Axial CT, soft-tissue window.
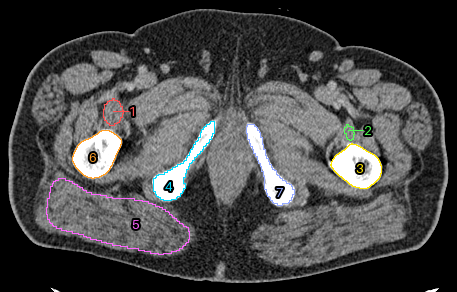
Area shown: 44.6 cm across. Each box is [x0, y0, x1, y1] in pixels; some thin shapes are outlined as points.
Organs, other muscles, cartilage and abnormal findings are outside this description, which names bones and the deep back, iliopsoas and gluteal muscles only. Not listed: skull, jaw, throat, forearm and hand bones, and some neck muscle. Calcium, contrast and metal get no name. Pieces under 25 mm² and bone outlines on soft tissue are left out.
Pelvis.
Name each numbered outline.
1: right iliopsoas muscle
2: left iliopsoas muscle
3: left femur
4: right ischiopubic ramus and ischium
5: right gluteus maximus
6: right femur
7: left ischiopubic ramus and ischium
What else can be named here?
Left gluteus maximus: [257, 198, 400, 263]